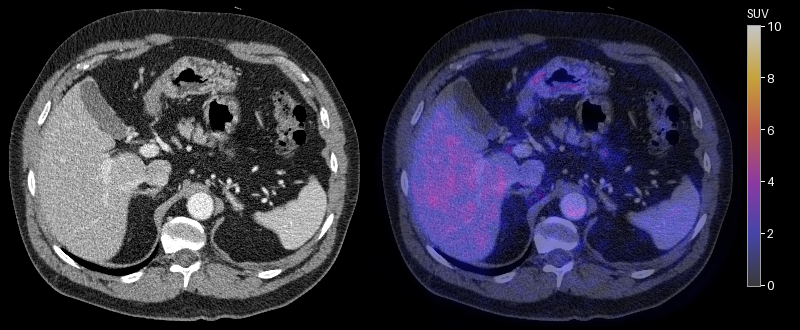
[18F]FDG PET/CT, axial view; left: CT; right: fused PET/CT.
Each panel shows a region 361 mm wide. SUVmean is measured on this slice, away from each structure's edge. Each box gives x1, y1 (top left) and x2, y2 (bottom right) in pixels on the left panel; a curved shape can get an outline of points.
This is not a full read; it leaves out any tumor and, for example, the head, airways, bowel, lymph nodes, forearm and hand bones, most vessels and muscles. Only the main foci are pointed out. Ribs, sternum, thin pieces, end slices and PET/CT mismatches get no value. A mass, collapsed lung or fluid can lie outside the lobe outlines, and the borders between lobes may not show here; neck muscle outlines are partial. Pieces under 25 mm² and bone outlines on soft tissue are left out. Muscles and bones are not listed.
Lower chest and upper abdomen.
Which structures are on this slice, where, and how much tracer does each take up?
On this slice:
Left adrenal gland: x1=224 y1=187 x2=242 y2=209
Right adrenal gland: x1=136 y1=187 x2=160 y2=197
Gallbladder: x1=81 y1=80 x2=129 y2=137; SUVmean 0.7
Liver: x1=36 y1=81 x2=171 y2=262; SUVmean 2.5
Right lower lobe: outline 153,252 154,254 151,259 145,265 132,271 131,273 125,274 112,274 92,270 72,257 86,261 87,263 95,264 99,267 103,267 107,271 117,271 118,269 125,269 126,267 137,266 138,264 143,263 152,256
Pancreas: x1=176 y1=120 x2=211 y2=143
Spleen: x1=253 y1=180 x2=326 y2=250; SUVmean 1.9
Stomach: x1=144 y1=57 x2=234 y2=111 and x1=203 y1=95 x2=239 y2=139; SUVmean 1.5
Aorta: x1=187 y1=192 x2=212 y2=219; SUVmean 2.5
Inferior vena cava: x1=143 y1=166 x2=168 y2=185; SUVmean 2.0
Portal and splenic vein: x1=140 y1=143 x2=159 y2=157